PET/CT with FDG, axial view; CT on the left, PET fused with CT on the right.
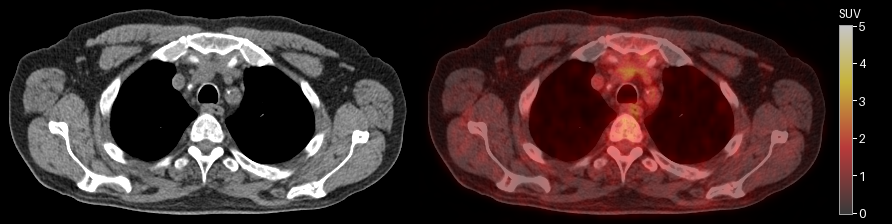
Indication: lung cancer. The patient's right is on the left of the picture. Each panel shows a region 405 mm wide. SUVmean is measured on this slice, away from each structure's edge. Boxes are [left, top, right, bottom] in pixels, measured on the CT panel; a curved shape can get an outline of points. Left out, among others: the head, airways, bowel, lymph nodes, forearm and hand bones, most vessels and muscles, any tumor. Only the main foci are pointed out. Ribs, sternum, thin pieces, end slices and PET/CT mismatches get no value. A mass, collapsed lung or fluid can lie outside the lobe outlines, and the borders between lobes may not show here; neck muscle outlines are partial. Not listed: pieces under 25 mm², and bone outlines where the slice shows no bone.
Chest.
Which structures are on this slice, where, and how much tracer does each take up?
Left upper lobe, [226, 67, 312, 163], SUVmean about 0.6. The right upper lobe is at [112, 61, 195, 160], SUVmean about 0.6. Left deep back muscles, [210, 162, 241, 186], SUVmean about 0.8. Right deep back muscles, [169, 161, 200, 183], SUVmean about 1.0. Left clavicle at [228, 57, 236, 65]. Right clavicle: [189, 55, 198, 61]. Left scapula outline 356,130 368,133 366,141 357,143 347,160 327,177 323,183 323,195 288,195 292,187 317,181 338,166 348,155: SUVmean about 0.9. Right scapula outline 51,121 66,124 70,149 85,167 107,177 124,176 129,189 111,182 103,182 92,191 81,188 78,184 84,171 68,152 65,139 50,130: SUVmean about 0.9. Sternum: [187, 33, 240, 54]. Vertebrae (parts of two levels), [190, 115, 221, 141] and [190, 147, 198, 151] and outline 189,148 202,156 209,156 212,152 220,152 221,150 221,155 206,170 205,178 202,178 201,167 190,154 and [213, 148, 221, 151] and [175, 158, 186, 166] and [224, 158, 237, 169], SUVmean about 2.1. The right ribs are at [150, 42, 174, 61] and [101, 79, 118, 114] and [105, 144, 124, 163] and [162, 158, 169, 165]. The left ribs are at [250, 44, 274, 66] and [301, 82, 318, 106] and [306, 135, 322, 157] and outline 232,149 256,164 289,174 278,178 256,174 236,161.